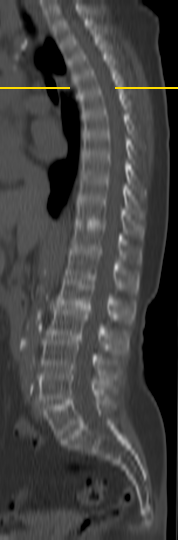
The yellow line on this side view shows where the following axial slice lies.
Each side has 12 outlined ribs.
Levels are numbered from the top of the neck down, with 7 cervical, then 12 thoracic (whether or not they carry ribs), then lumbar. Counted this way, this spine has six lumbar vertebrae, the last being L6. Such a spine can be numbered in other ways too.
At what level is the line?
The line crosses the T5 vertebral body.
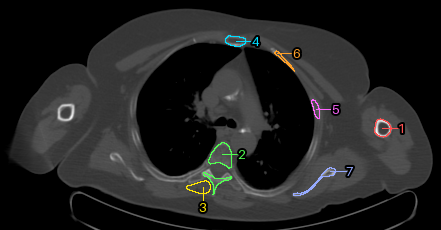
Transverse CT slice, bone window.
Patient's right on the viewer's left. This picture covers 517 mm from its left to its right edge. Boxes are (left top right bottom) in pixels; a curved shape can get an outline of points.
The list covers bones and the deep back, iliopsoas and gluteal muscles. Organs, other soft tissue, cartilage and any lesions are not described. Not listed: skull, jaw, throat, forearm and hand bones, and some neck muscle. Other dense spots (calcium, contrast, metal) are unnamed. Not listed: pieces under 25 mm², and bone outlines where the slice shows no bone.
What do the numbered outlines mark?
1: left humerus
2: T5 vertebra
3: right deep back muscles
4: sternum
5: left 4th rib
6: left 3rd rib
7: left scapula
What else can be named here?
Part of T6: (188 174 203 182) and (232 183 240 189) and (222 173 229 177) and (205 169 211 174)
Left 5th rib: (306 131 320 161)
Left 6th rib: outline 232,167 245,184 263,191 281,187 297,174 299,176 285,190 271,196 261,196 245,192 235,179 231,171
Right 3rd rib: (161 39 193 61)
Right 4th rib: (131 95 136 116)
Right 5th rib: (132 129 140 148)
Right 6th rib: outline 140,156 151,167 170,177 182,176 198,169 206,161 207,163 198,174 185,181 164,182 141,164
Right humerus: (57 103 75 121)
Right scapula: (110 151 143 180)
Left deep back muscles: (218 183 242 200)